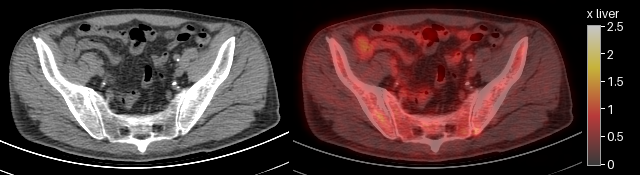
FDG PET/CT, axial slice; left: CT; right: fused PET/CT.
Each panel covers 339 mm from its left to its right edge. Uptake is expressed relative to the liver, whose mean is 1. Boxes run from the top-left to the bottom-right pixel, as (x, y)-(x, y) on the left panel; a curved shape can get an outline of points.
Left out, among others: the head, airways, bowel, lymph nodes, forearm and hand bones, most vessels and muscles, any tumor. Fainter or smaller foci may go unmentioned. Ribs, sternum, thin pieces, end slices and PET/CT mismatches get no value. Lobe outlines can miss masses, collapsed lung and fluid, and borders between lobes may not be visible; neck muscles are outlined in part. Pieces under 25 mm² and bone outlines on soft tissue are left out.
Pelvic level.
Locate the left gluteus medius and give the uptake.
Outline (249, 43) (257, 47) (264, 62) (265, 80) (261, 91) (250, 100) (211, 112) (215, 101) (245, 71); mean uptake 0.3 times the liver's.
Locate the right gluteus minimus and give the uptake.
Outline (28, 44) (32, 45) (39, 68) (58, 96) (42, 87) (29, 71) (25, 59); mean uptake 0.4 times the liver's.
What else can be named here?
Right gluteus maximus: outline (30, 110) (59, 118) (104, 144) (107, 149) (102, 151) (77, 146) (46, 133) (31, 117); mean uptake 0.3 times the liver's
Left gluteus minimus: outline (242, 41) (248, 42) (242, 70) (227, 87) (218, 90) (233, 65) (236, 46); mean uptake 0.3 times the liver's
Left ilium: outline (232, 37) (234, 48) (227, 75) (214, 90) (193, 125) (182, 133) (178, 120) (187, 91) (210, 71) (222, 46); mean uptake 0.7 times the liver's
Left iliac artery: (174, 55)-(178, 60)
Right iliac artery: (98, 60)-(102, 64)
Sacrum: (90, 92)-(185, 151); mean uptake 0.9 times the liver's
Right iliopsoas: (48, 41)-(98, 84); mean uptake 0.5 times the liver's
Left gluteus maximus: (182, 105)-(256, 145); mean uptake 0.3 times the liver's
Right ilium: outline (33, 37) (45, 44) (57, 70) (64, 78) (75, 85) (88, 88) (89, 102) (100, 129) (99, 138) (93, 137) (84, 129) (64, 97) (46, 78); mean uptake 0.8 times the liver's
Right iliac vein: (97, 67)-(104, 75)
Right gluteus medius: outline (18, 52) (24, 56) (27, 73) (43, 91) (64, 104) (70, 116) (25, 102) (16, 89) (12, 76) (12, 62); mean uptake 0.4 times the liver's
Left iliac vein: (174, 68)-(182, 77)
Right deep back muscles: (112, 142)-(136, 152)
Left deep back muscles: (151, 142)-(169, 151)
Left iliopsoas: outline (224, 28) (229, 28) (231, 34) (220, 45) (205, 75) (199, 80) (192, 80) (178, 64) (180, 55) (191, 48) (203, 53); mean uptake 0.3 times the liver's